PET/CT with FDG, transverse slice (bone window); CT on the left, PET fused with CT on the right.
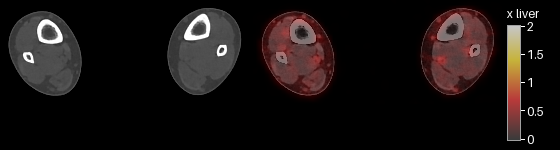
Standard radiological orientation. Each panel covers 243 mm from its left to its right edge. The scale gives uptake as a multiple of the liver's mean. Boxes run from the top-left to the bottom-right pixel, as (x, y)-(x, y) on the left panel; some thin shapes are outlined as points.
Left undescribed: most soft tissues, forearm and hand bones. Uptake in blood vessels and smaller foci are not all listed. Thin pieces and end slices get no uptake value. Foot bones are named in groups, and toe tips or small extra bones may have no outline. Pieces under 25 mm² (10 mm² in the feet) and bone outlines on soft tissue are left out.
The slice passes through the lower legs.
[{"structure": "left fibula", "location": "(217, 44)-(227, 57)"}, {"structure": "right fibula", "location": "(22, 52)-(33, 63)"}, {"structure": "left tibia", "location": "(185, 13)-(211, 40)", "uptake": "mean uptake 0.1 times the liver's"}, {"structure": "right tibia", "location": "(36, 18)-(62, 44)", "uptake": "mean uptake 0.1 times the liver's"}]